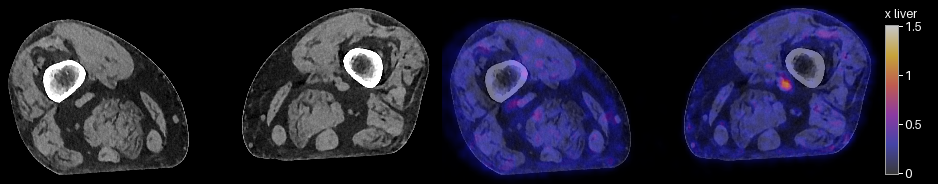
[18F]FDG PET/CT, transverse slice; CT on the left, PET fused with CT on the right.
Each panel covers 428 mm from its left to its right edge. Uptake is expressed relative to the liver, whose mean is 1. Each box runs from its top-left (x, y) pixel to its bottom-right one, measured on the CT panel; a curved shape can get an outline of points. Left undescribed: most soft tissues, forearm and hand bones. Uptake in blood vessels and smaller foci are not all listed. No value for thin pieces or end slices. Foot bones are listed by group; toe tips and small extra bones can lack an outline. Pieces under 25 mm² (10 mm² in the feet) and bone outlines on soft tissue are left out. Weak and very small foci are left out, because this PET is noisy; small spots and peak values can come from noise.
Thighs.
On this slice:
Left femur: (344, 47) to (382, 86); mean uptake 0.1 times the liver's
Right femur: (42, 58) to (84, 100); mean uptake 0.1 times the liver's